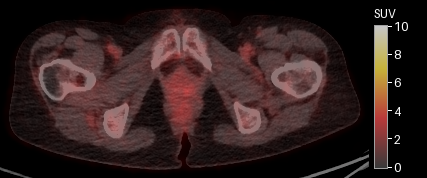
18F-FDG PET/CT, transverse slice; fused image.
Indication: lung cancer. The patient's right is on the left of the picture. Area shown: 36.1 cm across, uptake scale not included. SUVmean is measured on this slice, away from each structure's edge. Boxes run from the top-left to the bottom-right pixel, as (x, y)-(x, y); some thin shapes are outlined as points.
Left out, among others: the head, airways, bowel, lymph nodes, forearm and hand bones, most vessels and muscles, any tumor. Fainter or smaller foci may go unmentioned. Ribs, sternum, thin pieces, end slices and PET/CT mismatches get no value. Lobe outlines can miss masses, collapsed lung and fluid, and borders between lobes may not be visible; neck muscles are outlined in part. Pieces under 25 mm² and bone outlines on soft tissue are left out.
Pelvis.
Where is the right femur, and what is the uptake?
At (39, 59)-(95, 99); SUVmean 0.9.
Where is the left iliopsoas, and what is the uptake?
At (260, 51)-(282, 67); SUVmean 0.7.
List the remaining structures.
Left pubic bone: (182, 28)-(211, 68); SUVmean 1.4
Left femur: (271, 60)-(321, 97); SUVmean 0.9
Left gluteus maximus: outline (304, 104) (313, 105) (311, 118) (272, 140) (252, 145) (223, 144) (216, 140) (215, 133) (220, 128) (228, 128) (244, 137) (255, 136) (283, 111); SUVmean 0.7
Right femoral artery: (108, 44)-(115, 52)
Right gluteus maximus: (51, 107)-(153, 150); SUVmean 0.7
Right iliopsoas: (77, 43)-(103, 65); SUVmean 0.7
Left ischium: (234, 102)-(260, 133); SUVmean 1.3
Right ischium: (103, 103)-(127, 138); SUVmean 1.4
Right pubic bone: (151, 29)-(179, 68); SUVmean 1.4